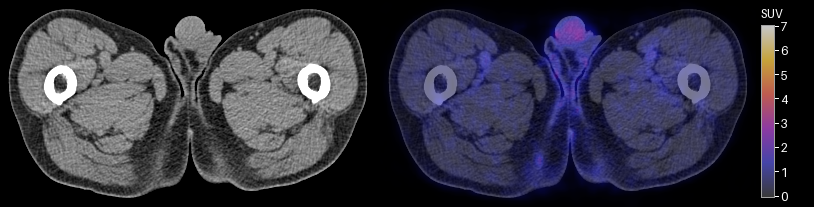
PET/CT with FDG, axial slice; CT on the left, PET fused with CT on the right.
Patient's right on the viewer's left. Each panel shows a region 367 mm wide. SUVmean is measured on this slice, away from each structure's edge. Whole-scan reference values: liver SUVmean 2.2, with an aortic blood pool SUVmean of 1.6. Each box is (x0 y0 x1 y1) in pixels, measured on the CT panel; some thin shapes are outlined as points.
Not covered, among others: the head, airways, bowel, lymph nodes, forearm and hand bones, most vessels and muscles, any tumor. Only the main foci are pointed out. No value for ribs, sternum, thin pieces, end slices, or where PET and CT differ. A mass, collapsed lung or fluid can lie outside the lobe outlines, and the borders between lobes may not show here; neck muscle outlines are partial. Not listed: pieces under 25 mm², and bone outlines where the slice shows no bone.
Level of the upper thighs, below the pelvic bones.
[{"structure": "left gluteus maximus", "location": "(256 116 329 172)", "uptake": "mean SUV 0.4"}, {"structure": "right gluteus maximus", "location": "(46 122 128 179)", "uptake": "mean SUV 0.5"}, {"structure": "left femur", "location": "(297 63 330 102)", "uptake": "mean SUV 0.6"}, {"structure": "right femur", "location": "(44 65 76 104)", "uptake": "mean SUV 0.6"}]